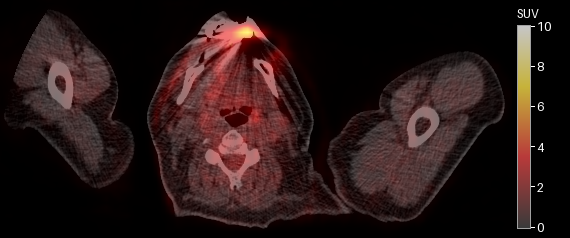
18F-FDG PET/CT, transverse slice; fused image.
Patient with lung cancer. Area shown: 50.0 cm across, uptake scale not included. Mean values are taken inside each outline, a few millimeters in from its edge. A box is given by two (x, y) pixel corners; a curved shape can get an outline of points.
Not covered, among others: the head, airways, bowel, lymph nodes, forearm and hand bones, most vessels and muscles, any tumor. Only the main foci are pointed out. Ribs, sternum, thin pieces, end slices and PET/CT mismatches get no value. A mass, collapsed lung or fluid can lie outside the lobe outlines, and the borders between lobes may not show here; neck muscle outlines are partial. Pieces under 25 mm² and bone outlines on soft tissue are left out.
Level of the middle cervical spine.
[{"structure": "left humerus", "location": "(407, 106)-(438, 148)", "uptake": "mean SUV 0.8"}, {"structure": "right humerus", "location": "(48, 60)-(72, 109)", "uptake": "mean SUV 0.9"}, {"structure": "cervical vertebrae (parts of two levels)", "location": "(222, 130)-(241, 146) and outline (244, 142) (249, 152) (257, 149) (258, 160) (243, 170) (238, 179) (240, 186) (230, 187) (229, 176) (217, 163) (206, 160) (206, 152) (212, 150) (217, 153) (221, 163) (230, 172) (235, 172) (244, 163) (245, 153) (233, 152) and (218, 144)-(231, 152)", "uptake": "mean SUV 1.7"}]
An area of increased uptake lies at the level of the middle of the neck, over 4 cm in front of the spine, near the midline, covering (205, 24)-(265, 99); SUV up to 7.4 here. Focal uptake at the level of the middle of the neck, left of the midline, in front of the spine, at (247, 107)-(260, 123): SUV up to 3.8 here. There is a focus of increased uptake at the level of the middle of the neck, over 4 cm in front of the spine, left of the midline (SUV up to 3.0 here), at (264, 52)-(279, 71). There is a focus of increased uptake at the level of the middle of the neck, near the midline, in front of the spine (SUV up to 2.8 here), at (236, 99)-(242, 105).